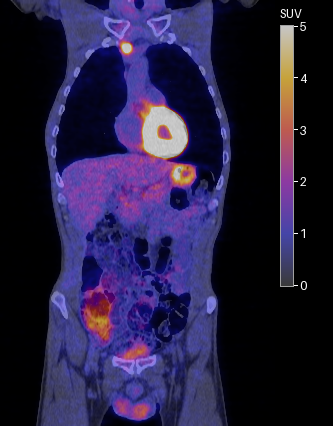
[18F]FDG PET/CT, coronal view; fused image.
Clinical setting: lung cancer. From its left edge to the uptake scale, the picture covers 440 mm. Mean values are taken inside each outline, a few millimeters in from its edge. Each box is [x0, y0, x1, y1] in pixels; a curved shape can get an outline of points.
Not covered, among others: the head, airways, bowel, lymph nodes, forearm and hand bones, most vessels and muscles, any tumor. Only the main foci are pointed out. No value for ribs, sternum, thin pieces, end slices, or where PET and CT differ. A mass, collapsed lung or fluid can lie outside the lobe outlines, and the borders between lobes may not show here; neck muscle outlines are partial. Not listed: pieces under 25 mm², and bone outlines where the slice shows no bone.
The plane lies in the middle of the trunk.
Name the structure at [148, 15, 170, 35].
Left clavicle, mean SUV 1.2.
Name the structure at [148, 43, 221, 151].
Upper lobe of the left lung, mean SUV 0.3.
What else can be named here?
Left ventricle: [155, 118, 183, 151]; above the display maximum of SUV 5
Portal or splenic vein: [120, 180, 123, 183]
Right external iliac or femoral artery: [85, 342, 95, 371]
Right external iliac or femoral vein: [91, 349, 98, 365]
Lower lobe of the left lung: [175, 143, 222, 179] and [168, 158, 173, 160]; mean SUV 0.3
Stomach with its contents: [168, 163, 195, 187]; mean SUV 3.8
Left external iliac or femoral artery: [176, 342, 182, 363]
Liver: [61, 154, 176, 235]; mean SUV 1.6
Right iliopsoas muscle: [67, 315, 87, 365]; mean SUV 0.7
Right clavicle: [104, 17, 128, 38]; mean SUV 1.3
Right iliac bone: [51, 291, 67, 318]; mean SUV 0.9
Middle lobe of the right lung: [57, 103, 122, 140]; mean SUV 0.3
Pancreas: [120, 184, 164, 224]; mean SUV 1.8
Right ribs: [102, 38, 109, 46] and [85, 49, 92, 57] and [73, 68, 79, 76] and [64, 86, 69, 95] and [59, 105, 63, 113] and [52, 126, 58, 136] and [51, 145, 56, 157] and [55, 173, 62, 185] and [57, 193, 62, 202]
Gallbladder: [106, 195, 115, 209]; mean SUV 1.1
Heart muscle: outline 159,111 176,114 184,124 188,142 179,153 159,155 148,147 146,142 148,120 154,113; above the display maximum of SUV 5
Left external iliac or femoral vein: [171, 349, 176, 363]
Left pubis: [135, 355, 155, 374]; mean SUV 1.4
Right atrium: [114, 101, 141, 149]; mean SUV 1.3
Upper lobe of the right lung: [66, 47, 125, 104]; mean SUV 0.4
Left iliopsoas muscle: [187, 313, 206, 357]; mean SUV 0.7
Bladder: [125, 351, 148, 357]; SUV up to 3.5 here
Pulmonary trunk: [146, 86, 164, 112]; mean SUV 1.6
Left ribs: [168, 34, 175, 42] and [182, 47, 190, 55] and [199, 66, 204, 74] and [209, 86, 213, 97] and [215, 109, 220, 117] and [221, 128, 225, 138] and [223, 150, 227, 162] and [217, 175, 222, 187] and [213, 199, 217, 204]
Left iliac bone: [207, 295, 215, 312]; mean SUV 1.0
Aorta: [126, 62, 148, 104]; mean SUV 1.2
Lower lobe of the right lung: [55, 137, 125, 172]; mean SUV 0.3
Right pubis: [112, 357, 133, 374]; mean SUV 1.4
Right ventricle: [139, 118, 147, 149]
There is a focus of increased uptake in the chest, right of the midline (peak above the display maximum of SUV 5), at [119, 41, 132, 53].